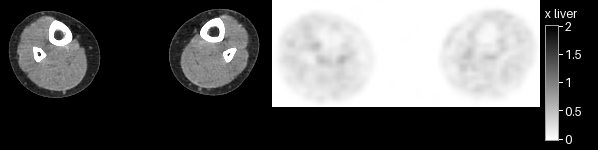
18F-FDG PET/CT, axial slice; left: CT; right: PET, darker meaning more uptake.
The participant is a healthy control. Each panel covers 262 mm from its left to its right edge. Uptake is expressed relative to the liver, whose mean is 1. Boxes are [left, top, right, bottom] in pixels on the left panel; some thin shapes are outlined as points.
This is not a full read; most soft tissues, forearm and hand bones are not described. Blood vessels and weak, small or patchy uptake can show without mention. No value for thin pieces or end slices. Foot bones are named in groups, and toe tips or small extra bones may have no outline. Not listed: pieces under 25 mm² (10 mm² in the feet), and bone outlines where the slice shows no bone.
Lower legs.
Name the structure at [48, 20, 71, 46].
Right tibia, mean uptake 0.1 times the liver's.
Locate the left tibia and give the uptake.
At [200, 18, 224, 42]; mean uptake 0.1 times the liver's.
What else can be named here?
Left fibula: [223, 48, 235, 61]
Right fibula: [33, 47, 45, 61]